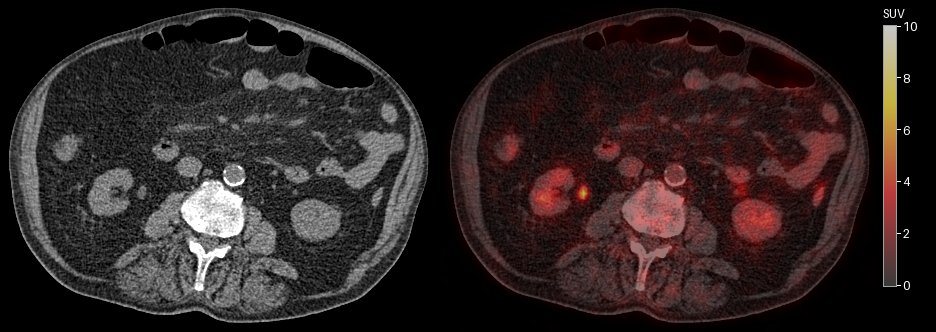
FDG PET/CT, transverse slice; left: CT; right: fused PET/CT.
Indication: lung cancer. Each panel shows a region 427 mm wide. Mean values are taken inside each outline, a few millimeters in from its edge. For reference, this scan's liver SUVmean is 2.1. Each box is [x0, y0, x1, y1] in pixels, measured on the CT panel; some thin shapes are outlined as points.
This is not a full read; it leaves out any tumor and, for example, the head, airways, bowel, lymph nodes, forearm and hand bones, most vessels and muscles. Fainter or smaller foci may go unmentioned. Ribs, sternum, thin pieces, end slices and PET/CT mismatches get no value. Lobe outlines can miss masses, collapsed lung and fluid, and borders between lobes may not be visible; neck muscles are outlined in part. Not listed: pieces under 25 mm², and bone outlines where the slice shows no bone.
Abdominal level.
The left kidney is at [290, 199, 340, 240], SUVmean about 2.8, above the liver. Right kidney, [89, 168, 132, 215], SUVmean about 2.7, above the liver. Aorta, [222, 164, 245, 186], SUVmean about 1.7, below the liver. Inferior vena cava [178, 156, 201, 176]: SUVmean about 1.6, below the liver. The left deep back muscles are at [209, 262, 281, 307], SUVmean about 0.8. Right deep back muscles [121, 251, 192, 300]: SUVmean about 0.7. Left psoas [246, 210, 274, 252]: SUVmean about 0.9. Right psoas, [147, 194, 178, 237], SUVmean about 0.7. The vertebra is at [181, 188, 243, 237] and outline 190,242 200,245 206,254 216,248 225,248 223,257 213,258 206,267 201,289 195,287 198,256 190,250, SUVmean about 1.8.
Increased uptake in or close to the right kidney lies at [99, 195, 106, 201]; peak SUV 4.6 in this picture.
There is also increased uptake at [138, 188, 146, 198] (peak SUV 7.8 in this picture).